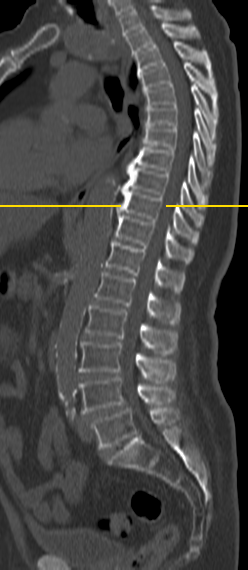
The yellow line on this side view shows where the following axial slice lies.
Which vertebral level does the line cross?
The line crosses the T10 vertebral body.
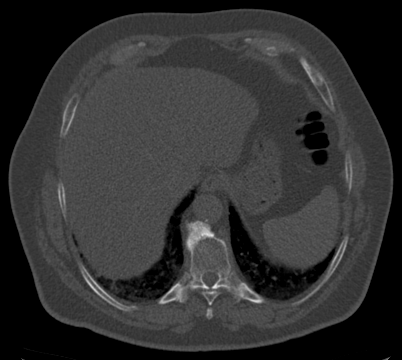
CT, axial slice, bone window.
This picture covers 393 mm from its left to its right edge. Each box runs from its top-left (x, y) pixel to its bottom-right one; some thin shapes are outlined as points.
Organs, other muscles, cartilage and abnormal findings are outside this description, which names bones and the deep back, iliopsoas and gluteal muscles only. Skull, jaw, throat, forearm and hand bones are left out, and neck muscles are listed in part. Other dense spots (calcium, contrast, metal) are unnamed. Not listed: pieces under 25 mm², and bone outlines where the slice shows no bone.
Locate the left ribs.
At (313, 77) to (333, 111) and (345, 155) to (351, 185) and outline (346, 236) (345, 246) (334, 269) (324, 283) (304, 299) (321, 281) and (239, 283) to (263, 301).
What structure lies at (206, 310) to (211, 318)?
Part of T8.
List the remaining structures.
Right ribs: (62, 93) to (79, 137) and (58, 183) to (66, 216) and outline (81, 266) (108, 295) (118, 302) (137, 308) (123, 310) (107, 301) (91, 286) and (159, 273) to (189, 302)
T10 vertebra: (180, 236) to (240, 301)
Right deep back muscles: (147, 297) to (203, 324)
Left deep back muscles: (215, 296) to (268, 324)
Part of T9: (201, 291) to (220, 304)